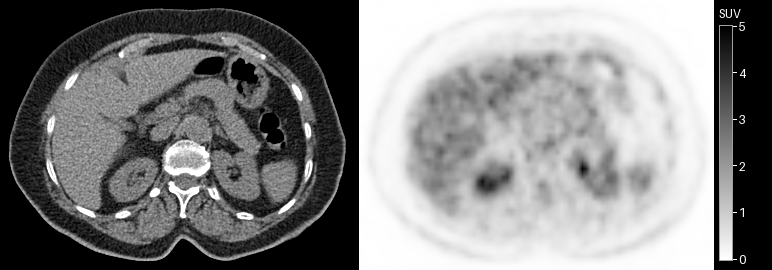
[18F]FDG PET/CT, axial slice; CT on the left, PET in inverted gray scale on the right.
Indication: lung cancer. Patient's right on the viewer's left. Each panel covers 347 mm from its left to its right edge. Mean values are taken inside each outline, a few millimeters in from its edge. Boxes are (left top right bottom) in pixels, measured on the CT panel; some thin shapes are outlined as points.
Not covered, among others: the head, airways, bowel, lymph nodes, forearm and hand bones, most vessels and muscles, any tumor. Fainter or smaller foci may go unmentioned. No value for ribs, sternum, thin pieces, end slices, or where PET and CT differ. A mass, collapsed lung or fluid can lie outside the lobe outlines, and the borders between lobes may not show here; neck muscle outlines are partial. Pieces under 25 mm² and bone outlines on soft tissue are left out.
Abdominal level.
Anatomy and uptake:
- Left adrenal gland: (216 128 227 139)
- Gallbladder: (108 118 130 128)
- Left kidney: (213 151 260 199); SUVmean 2.5
- Right kidney: (110 158 157 200); SUVmean 3.0
- Liver: outline 182,49 209,49 221,54 199,60 184,79 141,103 135,113 118,119 106,118 121,129 123,143 101,175 100,207 94,210 77,204 59,180 53,160 56,115 65,95 84,72 102,64 113,69 126,84 122,68 128,61 141,55; SUVmean 2.2
- Pancreas: outline 201,80 217,80 224,84 232,97 233,110 243,118 250,133 260,143 257,153 250,154 231,140 222,127 214,101 204,94 188,97 173,113 161,110 161,104 181,97 188,84; SUVmean 1.7
- Spleen: (262 160 297 200); SUVmean 1.9
- Stomach: (194 55 267 108); SUVmean 1.1
- Aorta: (184 115 210 140); SUVmean 1.5
- Inferior vena cava: (150 120 173 140); SUVmean 1.3
- Left deep back muscles: (190 197 250 237); SUVmean 0.8
- Right deep back muscles: (111 197 175 240); SUVmean 0.9
- Vertebrae (parts of two levels): (165 140 207 160) and (167 166 207 174) and outline 170,186 175,186 181,191 198,188 197,193 187,200 184,206 184,216 180,214 181,204 178,195 170,191
- Right ribs: (67 74 78 88) and (48 115 53 131) and (47 160 56 183) and (150 188 159 196) and (76 206 93 216) and (116 211 129 217)
- Left ribs: (291 84 301 99) and (305 123 310 136) and (305 160 312 179) and (208 188 220 199) and (279 200 294 213) and (238 212 252 219)
Increased uptake in or close to the left kidney lies at (221 164 227 173); peak SUV 4.9 in this picture. On PET there is increased uptake at (120 178 126 186) and (128 182 133 188), in or next to the right kidney (brightest of these: peak SUV 4.7 in this picture).